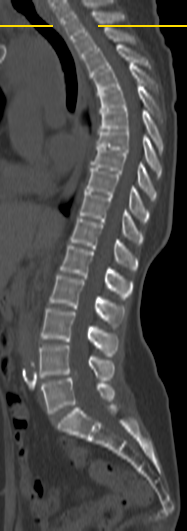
Sagittal CT along the spine; the yellow line, broken over the vertebra, marks the level of the next picture.
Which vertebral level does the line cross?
The line runs through the body of T2.
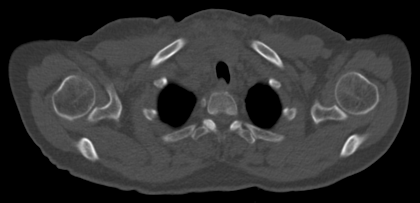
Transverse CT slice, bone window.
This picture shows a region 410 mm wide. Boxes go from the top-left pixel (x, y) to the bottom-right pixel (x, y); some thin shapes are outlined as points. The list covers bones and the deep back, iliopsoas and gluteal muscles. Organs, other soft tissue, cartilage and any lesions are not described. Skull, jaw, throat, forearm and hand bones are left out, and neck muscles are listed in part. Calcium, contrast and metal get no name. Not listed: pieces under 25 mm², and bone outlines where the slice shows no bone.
The T2 vertebra is at (208, 93) to (236, 115). Part of T3 at (230, 120) to (253, 142) and (191, 119) to (215, 138). The left 1st rib is at (270, 79) to (279, 89). Left 2nd rib: (283, 108) to (295, 119). Left 3rd rib at (246, 125) to (282, 141). The right 1st rib is at (154, 77) to (167, 87). The right 2nd rib is at (143, 108) to (156, 119) and (201, 99) to (205, 106). Right 3rd rib at (163, 126) to (194, 141). Left clavicle at outline (254, 41) (261, 42) (273, 50) (284, 68) (282, 70) (276, 67) (260, 54) (252, 45). Right clavicle: outline (178, 39) (184, 41) (182, 46) (150, 70) (149, 64) (153, 57). Left humerus at (334, 71) to (378, 115). The right humerus is at (52, 75) to (95, 121). Left scapula at (311, 99) to (349, 122) and (340, 132) to (369, 155). Right scapula at (85, 85) to (121, 121) and (72, 137) to (97, 159). Left deep back muscles at (226, 136) to (252, 159). Right deep back muscles: (186, 136) to (216, 161).